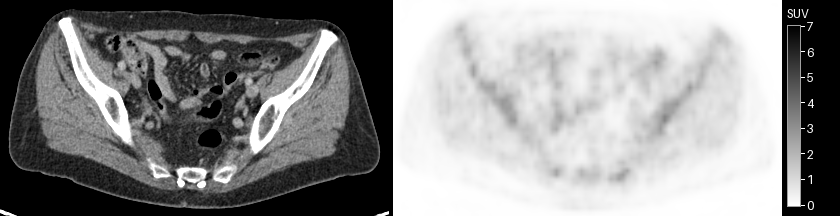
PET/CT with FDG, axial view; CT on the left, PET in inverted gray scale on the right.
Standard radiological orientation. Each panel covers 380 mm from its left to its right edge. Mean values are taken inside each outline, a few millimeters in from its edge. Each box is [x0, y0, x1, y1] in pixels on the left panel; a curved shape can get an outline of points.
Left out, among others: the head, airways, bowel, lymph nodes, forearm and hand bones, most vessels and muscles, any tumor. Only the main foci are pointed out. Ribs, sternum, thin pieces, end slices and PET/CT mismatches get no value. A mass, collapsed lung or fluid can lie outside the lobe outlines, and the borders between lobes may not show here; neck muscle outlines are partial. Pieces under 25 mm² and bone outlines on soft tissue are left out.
Pelvic level.
| Structure | Location | Uptake |
|---|---|---|
| left iliac artery | [245, 78, 252, 84] | - |
| right iliac artery | [119, 62, 124, 68] | - |
| left iliac vein | [245, 85, 258, 97] | - |
| right iliac vein | [130, 73, 140, 88] | - |
| left gluteus maximus | outline 327,132 334,133 335,144 326,154 284,164 244,185 236,183 235,176 239,172 275,150 | mean SUV 0.8 |
| right gluteus maximus | outline 44,119 63,122 138,159 146,165 152,180 141,181 109,164 56,148 42,128 | mean SUV 0.8 |
| left gluteus medius | [279, 59, 346, 141] | mean SUV 0.9 |
| right gluteus medius | outline 44,49 51,50 55,71 64,88 106,127 107,135 88,131 72,121 55,120 41,111 38,67 | mean SUV 0.9 |
| left gluteus minimus | outline 332,47 335,60 325,84 314,97 290,111 293,102 315,80 324,55 | mean SUV 1.0 |
| right gluteus minimus | outline 58,36 63,41 72,72 94,99 97,112 65,83 55,55 | mean SUV 0.8 |
| left iliopsoas muscle | outline 315,41 314,55 288,88 274,97 264,97 259,91 258,79 265,73 283,69 | mean SUV 1.1 |
| right iliopsoas muscle | [81, 42, 126, 91] | mean SUV 0.9 |
| left iliac bone | outline 322,30 331,32 335,40 321,58 311,84 283,113 272,137 253,152 250,133 262,104 280,95 301,75 315,55 | mean SUV 2.1 |
| right iliac bone | outline 62,18 71,19 81,54 92,74 120,96 131,130 131,143 112,128 98,102 79,81 64,33 59,28 | mean SUV 2.1 |
| sacrum | [176, 167, 206, 188] and [213, 165, 235, 183] and [149, 162, 171, 177] | mean SUV 1.8 |